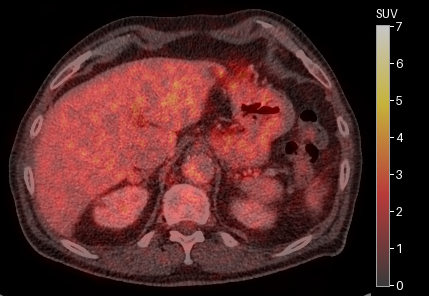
FDG PET/CT, transverse slice; fused image.
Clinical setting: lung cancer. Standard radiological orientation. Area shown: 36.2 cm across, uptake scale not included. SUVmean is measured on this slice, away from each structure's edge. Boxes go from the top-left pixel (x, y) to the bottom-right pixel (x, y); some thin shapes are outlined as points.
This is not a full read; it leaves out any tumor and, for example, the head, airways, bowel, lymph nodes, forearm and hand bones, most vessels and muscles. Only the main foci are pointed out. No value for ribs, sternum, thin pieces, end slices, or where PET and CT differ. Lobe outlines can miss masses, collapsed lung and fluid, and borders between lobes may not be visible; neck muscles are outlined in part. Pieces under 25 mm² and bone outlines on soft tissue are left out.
Abdominal level.
Anatomy and uptake:
Right adrenal gland: (128, 169) to (151, 182)
Left kidney: (231, 200) to (273, 227); SUVmean about 1.6
Right kidney: (94, 186) to (147, 227); SUVmean about 2.2
Liver: (34, 57) to (224, 236); SUVmean about 2.2
Spleen: (240, 177) to (282, 202) and (305, 182) to (328, 218); SUVmean about 1.7
Stomach: (199, 82) to (295, 168); SUVmean about 2.1
Aorta: (182, 154) to (213, 184); SUVmean about 2.1
Inferior vena cava: (132, 148) to (165, 168); SUVmean about 1.7
Portal and splenic vein: (266, 168) to (276, 175)
Left deep back muscles: (192, 243) to (258, 270); SUVmean about 0.7
Right deep back muscles: (116, 245) to (181, 270); SUVmean about 0.7
Vertebra: (165, 185) to (208, 224) and outline (171, 231) (176, 231) (185, 237) (201, 231) (204, 239) (194, 242) (188, 250) (190, 261) (185, 261) (186, 253) (182, 243) (169, 239); SUVmean about 1.9
Right ribs: (51, 63) to (76, 88) and (31, 117) to (41, 136) and (25, 168) to (33, 193) and (138, 232) to (153, 246) and (63, 240) to (96, 258)
Left ribs: (311, 66) to (330, 87) and (337, 117) to (348, 136) and (340, 162) to (348, 188) and (221, 233) to (236, 246) and (276, 236) to (310, 255)